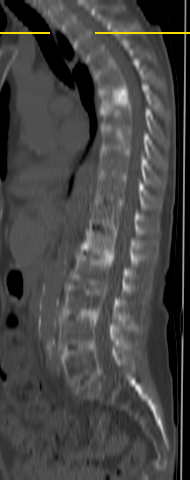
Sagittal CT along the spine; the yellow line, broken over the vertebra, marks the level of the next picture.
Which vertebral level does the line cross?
The slice is at T3.
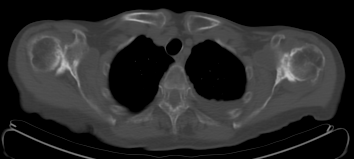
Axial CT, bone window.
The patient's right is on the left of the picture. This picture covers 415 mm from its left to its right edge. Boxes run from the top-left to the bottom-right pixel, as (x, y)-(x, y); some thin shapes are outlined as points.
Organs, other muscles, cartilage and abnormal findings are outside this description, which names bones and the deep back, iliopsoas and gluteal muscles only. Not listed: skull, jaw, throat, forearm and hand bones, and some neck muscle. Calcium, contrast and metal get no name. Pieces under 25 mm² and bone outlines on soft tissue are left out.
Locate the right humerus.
At (28, 35)-(62, 70).
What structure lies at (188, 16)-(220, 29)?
Left clavicle.
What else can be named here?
Left rib 4: (228, 110)-(237, 117) and (186, 88)-(192, 97)
Left humerus: (287, 45)-(324, 81)
Right rib 2: (104, 64)-(109, 75)
Left scapula: outline (277, 35) (283, 36) (279, 44) (287, 54) (287, 66) (294, 80) (280, 81) (264, 107) (248, 119) (246, 124) (234, 127) (234, 120) (240, 121) (249, 115) (271, 93) (276, 71) (270, 43)
Right scapula: outline (74, 30) (84, 35) (87, 45) (87, 52) (78, 68) (81, 88) (105, 113) (114, 117) (114, 122) (95, 112) (82, 96) (71, 74) (55, 71) (61, 59) (63, 45) (71, 43) (75, 38)
Right rib 5: (132, 109)-(152, 121)
Right rib 4: (114, 106)-(121, 113) and (155, 86)-(162, 97)
Left paraspinal muscles: (178, 111)-(197, 129)
T3: (163, 65)-(187, 88)
Part of T4: outline (166, 88) (171, 88) (167, 100) (173, 108) (180, 101) (179, 89) (184, 89) (190, 104) (177, 116) (175, 132) (169, 115) (159, 106)
Right clavicle: (121, 13)-(163, 24)
Left rib 2: (246, 67)-(251, 78)
Left rib 3: (243, 93)-(250, 102)
Right rib 1: (118, 38)-(133, 49)
Right paraspinal muscles: (150, 110)-(169, 129)
Left rib 1: (217, 40)-(234, 52)
Right rib 3: (103, 89)-(109, 98)